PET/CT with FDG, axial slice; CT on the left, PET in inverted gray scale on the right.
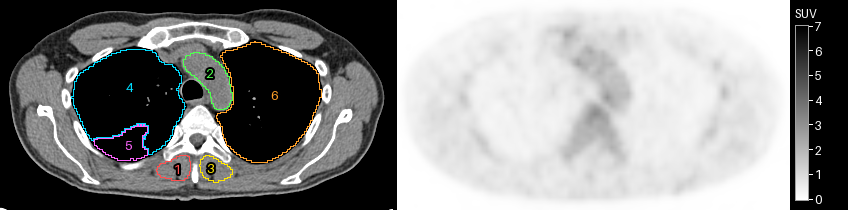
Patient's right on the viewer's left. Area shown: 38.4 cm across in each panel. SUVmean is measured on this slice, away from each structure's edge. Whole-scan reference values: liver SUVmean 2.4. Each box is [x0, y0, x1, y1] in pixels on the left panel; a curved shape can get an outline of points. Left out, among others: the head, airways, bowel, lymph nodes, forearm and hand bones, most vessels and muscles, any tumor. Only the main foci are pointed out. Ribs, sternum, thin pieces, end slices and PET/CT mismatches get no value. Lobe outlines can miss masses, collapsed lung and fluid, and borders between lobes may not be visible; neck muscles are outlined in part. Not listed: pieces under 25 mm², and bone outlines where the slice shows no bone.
The slice passes through the chest.
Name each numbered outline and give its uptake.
1: right paraspinal muscles, mean SUV 0.8
2: aorta, mean SUV 1.8, below the liver
3: left paraspinal muscles, mean SUV 0.9
4: upper lobe of the right lung, mean SUV 0.5, well below the liver
5: lower lobe of the right lung, mean SUV 0.4, well below the liver
6: upper lobe of the left lung, mean SUV 0.4, well below the liver
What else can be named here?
Left scapula: outline 345,109 351,111 351,117 348,121 337,125 334,138 324,154 300,173 298,182 283,183 282,180 297,173 324,150 332,137 338,116
Right scapula: outline 40,105 51,108 57,139 97,183 83,180 81,168 56,142 52,121 47,116 38,114 37,109
Sternum: [169, 22, 228, 43]
Vertebrae (parts of two levels): [182, 106, 215, 132] and [163, 130, 193, 160] and [202, 136, 230, 162] and [191, 163, 198, 182]
Right ribs: [137, 32, 153, 49] and [93, 49, 110, 61] and [66, 69, 76, 81] and [62, 90, 70, 108] and [74, 122, 98, 154] and [167, 126, 181, 148]
Left ribs: [239, 30, 247, 45] and [280, 47, 301, 57] and [316, 61, 326, 75] and [322, 86, 330, 103] and [303, 115, 319, 145] and [213, 127, 229, 152]